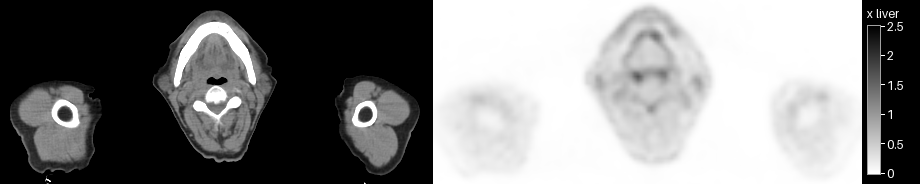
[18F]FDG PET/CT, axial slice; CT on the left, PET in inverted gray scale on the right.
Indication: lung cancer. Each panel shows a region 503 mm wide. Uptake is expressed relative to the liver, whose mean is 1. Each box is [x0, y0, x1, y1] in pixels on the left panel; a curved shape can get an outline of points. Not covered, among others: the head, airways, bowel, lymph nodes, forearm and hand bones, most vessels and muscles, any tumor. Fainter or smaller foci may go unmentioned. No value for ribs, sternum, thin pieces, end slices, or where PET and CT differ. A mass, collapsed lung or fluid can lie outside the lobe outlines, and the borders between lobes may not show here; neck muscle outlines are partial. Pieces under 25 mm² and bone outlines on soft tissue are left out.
Level of the middle cervical spine.
| Structure | Location | Uptake |
|---|---|---|
| left humerus | [353, 101, 376, 126] | about 0.3 x liver |
| right humerus | [51, 100, 78, 127] | about 0.3 x liver |
| cervical vertebrae (parts of two levels) | [206, 86, 225, 102] and [228, 97, 239, 106] and [193, 101, 220, 117] and [220, 105, 235, 116] | - |
There is a focus of increased uptake at the level of the middle of the neck, right of the midline, in front of the spine (up to 1.6 x liver), at [201, 73, 208, 79].